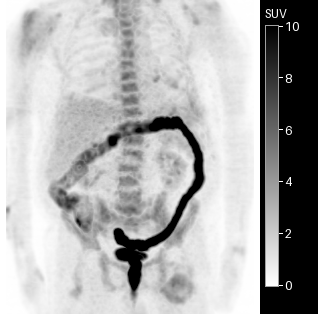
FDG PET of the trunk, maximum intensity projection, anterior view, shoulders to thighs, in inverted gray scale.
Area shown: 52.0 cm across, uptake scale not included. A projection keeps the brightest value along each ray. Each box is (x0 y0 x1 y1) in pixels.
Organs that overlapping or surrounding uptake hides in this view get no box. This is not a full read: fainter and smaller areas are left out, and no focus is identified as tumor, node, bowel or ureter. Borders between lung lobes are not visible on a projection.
Organs that stand out:
- Liver: (44 95 133 186); projected value about SUV 2.5
- Right kidney: (68 131 107 192); peak SUV 6.1 in this picture
- Left kidney: (150 145 187 194); peak SUV 4.8 in this picture
- Urinary bladder: (111 227 154 275); peak above SUV 10, the top of the scale
A focus of increased uptake lies over the right deep back muscles, at (101 0 123 17); peak SUV 5.5 in this picture. A focus of increased uptake lies in the lower neck or upper chest, near the midline, at (119 1 137 20); peak SUV 4.8 in this picture. There is a focus of increased uptake in the lower chest or upper abdomen, left of the midline (peak SUV 4.8 in this picture), at (168 107 175 116). An area of increased uptake lies in the right arm or shoulder, covering (19 10 35 56); peak SUV 4.7 in this picture. There is a focus of increased uptake in the chest, left of the midline (peak SUV 4.7 in this picture), at (151 74 160 83). A focus of increased uptake lies in the left thigh, at (159 286 182 302); peak SUV 4.6 in this picture.
Further increased uptake at (168 275 185 291) (peak SUV 5.6 in this picture) lies outside the named organs, though on this projection it may overlap them. There is also increased uptake at (66 115 205 246), (127 265 142 299) and (127 238 140 260) on this projection (brightest of these: peak above SUV 10, the top of the scale).